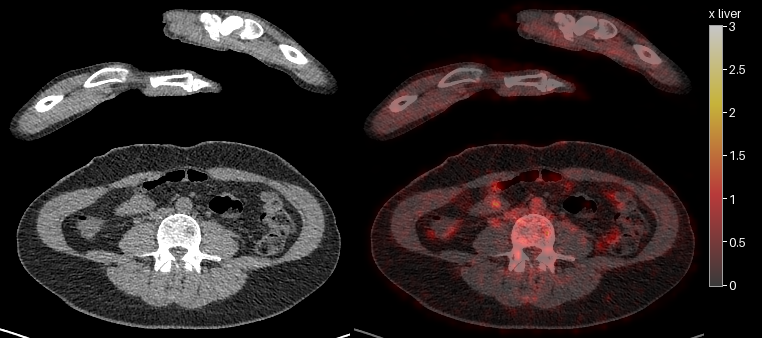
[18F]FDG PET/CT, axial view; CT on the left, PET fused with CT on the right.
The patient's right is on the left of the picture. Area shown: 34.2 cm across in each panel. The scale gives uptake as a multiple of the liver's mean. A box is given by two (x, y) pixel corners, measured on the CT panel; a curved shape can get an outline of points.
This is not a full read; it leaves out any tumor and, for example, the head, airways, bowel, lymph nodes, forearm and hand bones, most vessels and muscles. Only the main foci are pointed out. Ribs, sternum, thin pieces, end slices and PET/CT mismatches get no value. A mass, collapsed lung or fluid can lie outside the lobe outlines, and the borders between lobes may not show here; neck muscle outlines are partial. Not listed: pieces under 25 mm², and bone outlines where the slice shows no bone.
Abdominal level.
Aorta at (176, 197)-(191, 213). Left deep back muscles (181, 264)-(241, 306): mean uptake 0.2 times the liver's. The right deep back muscles are at (110, 264)-(170, 303), mean uptake 0.2 times the liver's. Left psoas (202, 221)-(235, 257): mean uptake 0.2 times the liver's. Right psoas, (121, 221)-(155, 254), mean uptake 0.2 times the liver's. Vertebrae (parts of two levels), (148, 215)-(220, 272) and (161, 261)-(170, 271) and (184, 262)-(190, 269), mean uptake 0.8 times the liver's.